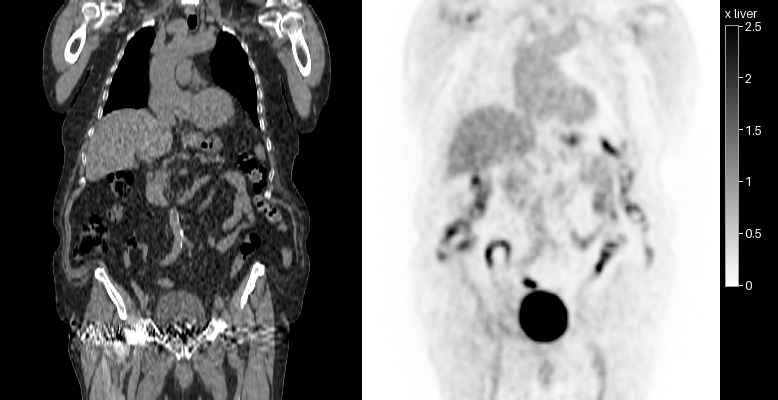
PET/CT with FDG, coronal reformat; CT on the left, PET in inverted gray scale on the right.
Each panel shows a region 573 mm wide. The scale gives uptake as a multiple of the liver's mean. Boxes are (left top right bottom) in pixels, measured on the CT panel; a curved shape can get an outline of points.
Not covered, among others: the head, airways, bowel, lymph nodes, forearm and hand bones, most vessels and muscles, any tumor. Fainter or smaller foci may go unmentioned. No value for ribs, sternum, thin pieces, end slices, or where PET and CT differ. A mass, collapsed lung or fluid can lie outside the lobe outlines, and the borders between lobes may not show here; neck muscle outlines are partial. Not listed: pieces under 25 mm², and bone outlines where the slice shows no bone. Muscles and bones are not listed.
The plane lies in the middle of the trunk.
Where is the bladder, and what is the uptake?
At (158 297 204 333); peak above the display maximum of 2.5 x liver.
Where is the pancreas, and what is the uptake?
At (154 169 168 186) and (201 153 225 161); about 0.7 x liver.
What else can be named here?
Left iliac artery: (215 294 222 305)
Left external iliac or femoral vein: (212 312 217 318)
Left common iliac artery: (185 241 191 246)
Middle lobe of the right lung: (105 81 147 111); about 0.3 x liver
Right external iliac vein: (141 294 148 311)
Portal or splenic vein: (138 153 149 161) and (201 159 205 161)
Upper lobe of the right lung: (112 28 153 83); about 0.2 x liver
Spleen: (254 144 265 161)
Upper lobe of the left lung: (210 31 258 124); about 0.2 x liver
Aorta: outline 195,34 211,34 212,37 215,37 213,46 207,46 206,49 201,49 200,52 184,52 183,55 178,56 173,66 173,80 181,96 180,99 167,99 163,91 157,90 157,87 152,83 150,77 151,62 154,56 158,56 159,53 163,52 165,47 169,47 170,44 183,44 187,37 194,37 and (169 206 183 236); about 0.8 x liver
Liver: (86 109 172 180); mean uptake on this slice 1.0 times the whole liver's mean
Left ventricle: (185 94 224 121); about 0.7 x liver
IVC: (157 116 175 130); about 0.8 x liver
Stomach with its contents: (189 134 222 152); about 0.9 x liver
Right atrium: (148 87 181 118); about 0.8 x liver
Lower lobe of the right lung: (104 109 106 115)
Heart muscle: outline 204,87 220,87 220,90 225,91 232,100 233,115 224,124 220,124 219,127 198,127 197,124 193,124 190,121 189,116 192,116 193,119 198,119 199,122 215,122 216,119 221,119 224,115 225,100 223,97 218,96 217,93 201,93; about 0.8 x liver
Right iliac artery: (161 237 181 265) and outline 132,275 135,278 135,283 139,287 139,290 142,294 142,299 140,300 140,302 137,294 131,286 130,278 132,277; about 0.8 x liver
Pulmonary artery: (175 62 190 83); about 0.8 x liver
A focus of increased uptake lies at the level of the lower neck or upper chest, 13 cm right of the midline, next to the right scapula, at (107 16 109 21); up to 1.4 x liver.
There is also increased uptake at (234 253 246 271), (124 247 129 261) and (86 228 92 236) (highest among them: peak above the display maximum of 2.5 x liver), outside the named organs. Uptake is also increased at (162 278 173 286), (242 141 251 152) and (112 178 115 183) (highest among them: peak above the display maximum of 2.5 x liver).